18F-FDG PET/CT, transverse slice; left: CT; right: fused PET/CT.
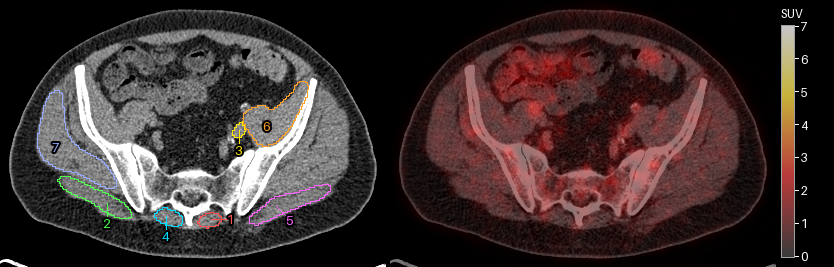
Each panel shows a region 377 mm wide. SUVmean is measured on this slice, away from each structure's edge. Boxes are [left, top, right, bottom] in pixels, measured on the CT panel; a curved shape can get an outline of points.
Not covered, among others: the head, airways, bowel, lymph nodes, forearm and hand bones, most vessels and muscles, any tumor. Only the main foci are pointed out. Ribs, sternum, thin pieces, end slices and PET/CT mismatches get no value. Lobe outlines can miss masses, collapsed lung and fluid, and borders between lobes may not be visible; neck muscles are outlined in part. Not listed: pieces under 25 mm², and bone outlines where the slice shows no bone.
Pelvic level.
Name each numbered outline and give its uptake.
1: left paraspinal muscles, mean SUV 0.6
2: right gluteus maximus, mean SUV 0.8
3: left iliac vein
4: right paraspinal muscles, mean SUV 0.6
5: left gluteus maximus, mean SUV 0.8
6: left iliopsoas muscle, mean SUV 0.9
7: right gluteus medius, mean SUV 0.8
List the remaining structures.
Left iliac artery: [240, 102, 250, 112]
Right iliac vein: [146, 112, 156, 126]
Left gluteus medius: outline 329,101 335,102 344,118 345,151 341,168 324,177 266,191 269,181 317,140; mean SUV 0.8
Left gluteus minimus: outline 317,92 327,96 328,104 315,137 304,151 288,157 289,150 305,131; mean SUV 1.0
Right gluteus minimus: outline 69,79 73,81 79,124 96,149 80,143 69,131 65,104 65,85; mean SUV 1.2
Right iliopsoas muscle: [88, 85, 148, 141]; mean SUV 1.0
Left iliac bone: outline 311,79 316,81 315,92 301,137 276,162 255,203 247,212 239,214 237,195 252,153 260,147 276,144 293,126 308,97; mean SUV 1.3
Right iliac bone: outline 77,65 84,65 85,89 94,126 115,144 128,142 130,148 133,147 131,154 142,184 144,206 141,211 129,203 108,156 83,129 74,72; mean SUV 1.3
Sacrum: [134, 147, 251, 225]; mean SUV 1.3